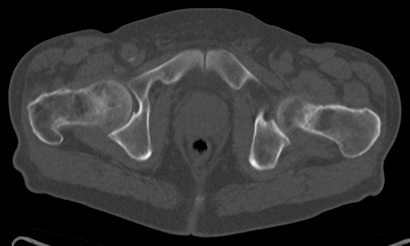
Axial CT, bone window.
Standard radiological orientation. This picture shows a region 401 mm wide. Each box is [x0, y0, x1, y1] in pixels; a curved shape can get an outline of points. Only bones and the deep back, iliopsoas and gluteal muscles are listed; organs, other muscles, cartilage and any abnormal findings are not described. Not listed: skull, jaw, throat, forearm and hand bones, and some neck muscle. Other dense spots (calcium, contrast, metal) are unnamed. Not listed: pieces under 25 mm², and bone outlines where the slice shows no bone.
Pelvic level.
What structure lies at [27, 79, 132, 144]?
Right femur.
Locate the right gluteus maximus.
Outline 34,144 85,155 164,184 175,192 175,203 170,207 160,207 136,197 49,176 40,170 29,153.
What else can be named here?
Right acetabulum, ischium and pubic bone: outline 189,49 201,52 201,65 186,71 176,82 159,80 148,89 148,134 152,153 145,160 132,159 108,136 139,110 139,101 129,88 129,80
Left pubic bone: [206, 49, 258, 90]
Left iliopsoas: [302, 71, 333, 97]
Left gluteus maximus: [217, 161, 370, 214]
Right iliopsoas: [80, 52, 115, 76]
Left ischium: [248, 109, 290, 171]
Coccyx or lowest sacrum: [196, 195, 202, 203]
Left femur: [275, 95, 380, 157]